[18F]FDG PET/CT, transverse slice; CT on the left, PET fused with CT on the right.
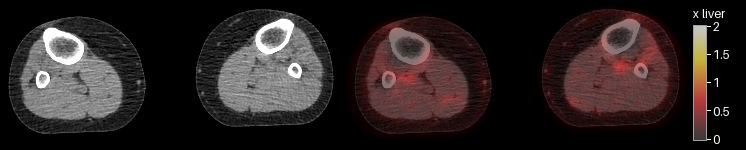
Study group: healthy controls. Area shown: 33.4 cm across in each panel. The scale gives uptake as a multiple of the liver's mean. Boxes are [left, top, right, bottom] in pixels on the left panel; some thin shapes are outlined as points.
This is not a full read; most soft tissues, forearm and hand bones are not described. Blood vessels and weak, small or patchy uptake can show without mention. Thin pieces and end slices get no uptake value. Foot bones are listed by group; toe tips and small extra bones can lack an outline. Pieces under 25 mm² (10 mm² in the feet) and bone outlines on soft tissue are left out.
The slice passes through the lower legs.
Anatomy and uptake:
- Left fibula: [288, 63, 301, 77]
- Right fibula: [36, 71, 49, 87]
- Left tibia: [255, 18, 293, 54]; mean uptake 0.1 times the liver's
- Right tibia: [43, 28, 83, 64]; mean uptake 0.1 times the liver's